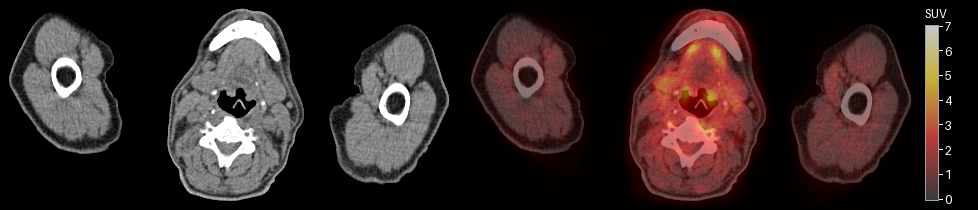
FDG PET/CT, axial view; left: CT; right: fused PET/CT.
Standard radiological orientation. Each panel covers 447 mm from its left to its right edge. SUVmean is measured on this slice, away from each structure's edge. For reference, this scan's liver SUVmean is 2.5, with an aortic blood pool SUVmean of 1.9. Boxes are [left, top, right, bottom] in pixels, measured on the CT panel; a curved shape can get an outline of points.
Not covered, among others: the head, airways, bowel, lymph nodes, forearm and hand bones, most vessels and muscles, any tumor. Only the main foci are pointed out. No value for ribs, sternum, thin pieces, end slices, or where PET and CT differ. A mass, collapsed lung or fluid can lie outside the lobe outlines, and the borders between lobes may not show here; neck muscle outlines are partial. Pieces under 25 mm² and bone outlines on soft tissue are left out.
Level of the middle cervical spine.
On this slice:
- Left humerus: [380, 83, 409, 125]; SUVmean about 0.5
- Right humerus: [52, 57, 80, 97]; SUVmean about 0.5
- Cervical vertebra: [200, 119, 256, 167]; SUVmean about 1.9
A focus of increased uptake lies at the level of the middle of the neck, over 4 cm in front of the spine, near the midline, at [226, 44, 236, 54]; peak SUV 4.8 in this picture. Focal uptake at the level of the middle of the neck, over 4 cm in front of the spine, at [249, 46, 260, 64]: peak SUV 4.8 in this picture. A focus of increased uptake lies at the level of the middle of the neck, near the midline, in front of the spine, at [219, 86, 227, 98]; peak SUV 4.5 in this picture. There is a focus of increased uptake at the level of the middle of the neck, left of the midline, in front of the spine (peak SUV 4.3 in this picture), at [242, 91, 253, 105]. There is a focus of increased uptake at the level of the middle of the neck, left of the midline, next to the spine (peak SUV 3.8 in this picture), at [238, 123, 248, 130]. At the edge of a vertebra, degenerative change or muscle can take up FDG; infection, inflammation or a tumor can look the same.